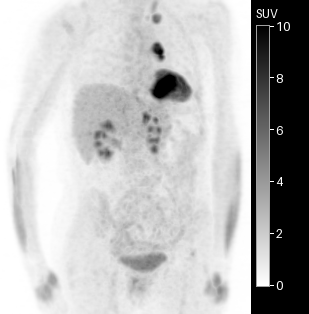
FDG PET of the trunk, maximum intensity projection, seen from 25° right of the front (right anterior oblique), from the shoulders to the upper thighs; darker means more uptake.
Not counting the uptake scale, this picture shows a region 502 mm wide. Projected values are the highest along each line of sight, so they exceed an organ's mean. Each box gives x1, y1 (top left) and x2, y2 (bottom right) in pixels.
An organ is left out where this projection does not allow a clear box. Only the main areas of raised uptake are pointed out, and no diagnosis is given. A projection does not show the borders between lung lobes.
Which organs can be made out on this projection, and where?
From top to bottom:
- Heart: x1=123 y1=61 x2=194 y2=110; peak over SUV 10, where the scale ends
- Liver: x1=71 y1=84 x2=173 y2=167; projected value about SUV 2.6
- Left kidney: x1=137 y1=107 x2=166 y2=159; peak SUV 7.7 in this picture
- Right kidney: x1=87 y1=113 x2=123 y2=164; peak SUV 7.1 in this picture
- Urinary bladder: x1=117 y1=251 x2=168 y2=273; peak SUV 5.5 in this picture
There is a focus of increased uptake in the left lung field, in or next to the left upper lobe (peak over SUV 10, where the scale ends), at x1=149 y1=41 x2=164 y2=62. There is a focus of increased uptake in the left lung field, in or next to the left upper lobe (peak SUV 5.9 in this picture), at x1=150 y1=14 x2=161 y2=24. There is a focus of increased uptake in or next to an elbow, forearm or hand (peak SUV 4.6 in this picture), at x1=217 y1=286 x2=223 y2=294. There is a focus of increased uptake over the left thyroid lobe (peak SUV 3.5 in this picture), at x1=152 y1=2 x2=157 y2=10.